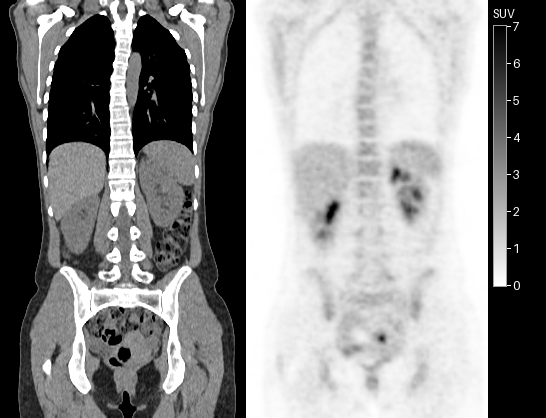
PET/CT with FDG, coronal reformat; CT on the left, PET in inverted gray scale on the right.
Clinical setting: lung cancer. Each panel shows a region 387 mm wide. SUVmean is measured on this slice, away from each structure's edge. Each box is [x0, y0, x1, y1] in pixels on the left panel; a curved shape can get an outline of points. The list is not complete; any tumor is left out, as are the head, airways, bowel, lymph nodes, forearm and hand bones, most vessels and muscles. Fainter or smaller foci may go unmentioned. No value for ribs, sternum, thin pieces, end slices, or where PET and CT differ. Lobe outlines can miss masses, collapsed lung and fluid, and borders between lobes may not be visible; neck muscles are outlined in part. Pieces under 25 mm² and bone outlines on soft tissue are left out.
The plane lies in the back part of the trunk.
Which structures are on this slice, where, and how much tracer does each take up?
[{"structure": "left kidney", "location": "[141, 172, 182, 226]", "uptake": "SUVmean 2.9, above the liver"}, {"structure": "right kidney", "location": "[60, 201, 94, 252]", "uptake": "SUVmean 2.5, above the liver"}, {"structure": "liver", "location": "[48, 142, 105, 218]", "uptake": "SUVmean 1.8"}, {"structure": "left lower lobe", "location": "[133, 69, 192, 155]", "uptake": "SUVmean 0.5, well below the liver"}, {"structure": "right lower lobe", "location": "[46, 62, 112, 156]", "uptake": "SUVmean 0.5, well below the liver"}, {"structure": "left upper lobe", "location": "[132, 15, 190, 87]", "uptake": "SUVmean 0.4, well below the liver"}, {"structure": "right upper lobe", "location": "[53, 15, 114, 78]", "uptake": "SUVmean 0.4, well below the liver"}, {"structure": "spleen", "location": "[144, 142, 193, 185]", "uptake": "SUVmean 1.8, similar to the liver"}, {"structure": "aorta", "location": "[126, 52, 140, 110]", "uptake": "SUVmean 1.1, below the liver"}, {"structure": "left gluteus maximus", "location": "[193, 322, 221, 417]", "uptake": "SUVmean 0.4"}, {"structure": "right gluteus maximus", "location": "outline 35,324 41,328 43,344 46,347 45,353 37,364 37,372 41,377 43,393 53,405 52,415 48,415 45,410 35,381 37,367 33,361 31,342 31,332", "uptake": "SUVmean 0.5"}, {"structure": "left gluteus medius", "location": "[180, 274, 209, 342]", "uptake": "SUVmean 0.5"}, {"structure": "right gluteus medius", "location": "[37, 272, 72, 346]", "uptake": "SUVmean 0.5"}, {"structure": "left psoas", "location": "[136, 189, 151, 252]", "uptake": "SUVmean 0.8"}, {"structure": "left iliacus", "location": "[162, 276, 171, 284]"}, {"structure": "right psoas", "location": "[96, 189, 107, 250]", "uptake": "SUVmean 0.9"}, {"structure": "right iliacus", "location": "[78, 272, 86, 280]"}, {"structure": "left ilium and ischium", "location": "[161, 266, 190, 393]", "uptake": "SUVmean 1.6"}, {"structure": "right ilium and ischium", "location": "outline 61,266 72,268 77,278 89,291 88,308 91,314 81,326 84,343 83,368 89,384 89,389 86,393 79,391 71,381 70,371 68,370 68,362 71,359 76,333 75,296 70,283 59,271", "uptake": "SUVmean 1.5"}, {"structure": "sacrum", "location": "[90, 287, 161, 314]", "uptake": "SUVmean 1.7"}, {"structure": "left clavicle", "location": "[169, 4, 183, 14]", "uptake": "SUVmean 0.8"}, {"structure": "right clavicle", "location": "[60, 6, 73, 16]", "uptake": "SUVmean 0.8"}, {"structure": "right femur", "location": "[43, 360, 50, 374]"}, {"structure": "left scapula", "location": "outline 183,7 185,7 186,10 189,13 192,13 193,15 194,13 201,13 204,19 202,24 203,28 202,57 204,66 203,80 202,81 202,91 204,97 203,104 201,104 200,102 201,92 202,91 202,67 203,66 202,63 202,45 200,42 200,37 192,29 191,26 188,23 185,23 184,21 181,20 180,11 and [199, 0, 212, 5]", "uptake": "SUVmean 1.2"}, {"structure": "right scapula", "location": "outline 57,7 62,11 61,18 52,23 41,37 38,92 40,100 37,102 39,44 37,19 40,13 48,13 49,15 and [26, 0, 42, 6]", "uptake": "SUVmean 1.2"}, {"structure": "vertebrae (parts of 17 levels)", "location": "[100, 0, 107, 5] and [109, 0, 118, 8] and [125, 0, 133, 8] and [136, 0, 143, 5] and [110, 9, 133, 25] and [115, 26, 132, 38] and [115, 39, 130, 53] and [113, 52, 129, 65] and [111, 66, 125, 78] and [110, 79, 124, 91] and [109, 94, 126, 106] and [109, 107, 129, 123] and [110, 124, 131, 140] and [109, 141, 133, 156] and [108, 159, 135, 177] and [109, 180, 133, 200] and [110, 202, 121, 215] and [125, 202, 133, 215] and [108, 227, 117, 239] and [131, 227, 139, 239] and [131, 246, 144, 260] and [106, 249, 119, 261] and [133, 264, 151, 282] and [99, 266, 119, 280] and [126, 283, 129, 286]", "uptake": "SUVmean 2.0"}, {"structure": "right ribs", "location": "[101, 11, 105, 14] and [112, 24, 114, 29] and [66, 28, 72, 36] and [54, 47, 58, 53] and [49, 62, 53, 70] and [46, 77, 50, 85] and [44, 94, 48, 102] and [42, 109, 46, 121] and [43, 129, 45, 140] and [42, 150, 45, 162] and [43, 176, 46, 186] and [48, 206, 51, 215]"}, {"structure": "left ribs", "location": "[139, 11, 143, 14] and [133, 24, 135, 27] and [169, 30, 178, 38] and [185, 51, 189, 57] and [190, 66, 194, 74] and [191, 79, 195, 87] and [193, 94, 196, 102] and [192, 107, 196, 115] and [192, 122, 194, 134] and [193, 142, 196, 153] and [195, 165, 198, 177] and [194, 199, 196, 209]"}]
On PET there is increased uptake at [145, 169, 161, 179], [156, 202, 169, 215] and [166, 189, 174, 198], in or next to the left kidney (highest among them: peak SUV 6.6 in this picture). On PET there is increased uptake at [78, 201, 92, 224], in or next to the right kidney (peak above SUV 7, the top of the scale).
Further areas of uptake in the abdomen or pelvis: [132, 336, 138, 340]; peak SUV 6.5 in this picture.